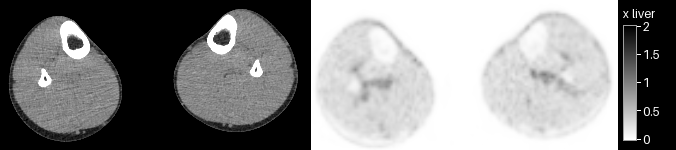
18F-FDG PET/CT, axial view; left: CT; right: PET, darker meaning more uptake.
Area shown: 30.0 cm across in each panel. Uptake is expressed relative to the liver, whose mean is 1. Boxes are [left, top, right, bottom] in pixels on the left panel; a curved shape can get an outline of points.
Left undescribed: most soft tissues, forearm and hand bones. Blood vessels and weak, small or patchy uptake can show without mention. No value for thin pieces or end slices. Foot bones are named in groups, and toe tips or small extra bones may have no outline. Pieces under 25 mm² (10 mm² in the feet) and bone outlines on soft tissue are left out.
Lower legs.
Left fibula: [250, 60, 261, 77]. Right fibula at [38, 69, 50, 87]. Left tibia [207, 15, 236, 54]: mean uptake 0.1 times the liver's. The right tibia is at [60, 20, 89, 59], mean uptake 0.1 times the liver's.